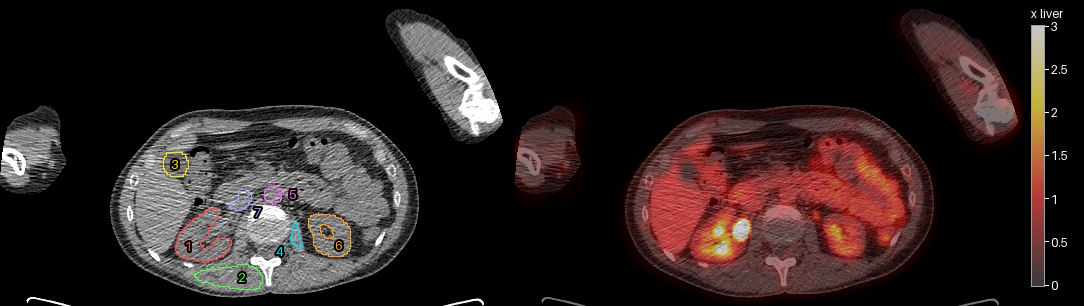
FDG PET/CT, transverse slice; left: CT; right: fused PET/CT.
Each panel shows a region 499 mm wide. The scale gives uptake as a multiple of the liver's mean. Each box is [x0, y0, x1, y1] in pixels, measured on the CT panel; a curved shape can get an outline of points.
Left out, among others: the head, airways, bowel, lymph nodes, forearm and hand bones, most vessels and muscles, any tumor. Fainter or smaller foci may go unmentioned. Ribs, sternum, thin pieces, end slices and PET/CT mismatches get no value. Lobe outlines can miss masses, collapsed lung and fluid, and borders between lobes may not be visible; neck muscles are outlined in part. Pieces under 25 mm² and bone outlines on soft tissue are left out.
The slice passes through the abdomen.
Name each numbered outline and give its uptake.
1: right kidney, mean uptake 1.5 times the liver's
2: right deep back muscles, mean uptake 0.2 times the liver's
3: gallbladder, mean uptake 0.6 times the liver's
4: left psoas
5: aorta, mean uptake 0.9 times the liver's
6: left kidney, mean uptake 1.1 times the liver's
7: inferior vena cava, mean uptake 0.8 times the liver's
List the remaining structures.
Liver: [135, 132, 198, 253] and [213, 140, 254, 148]; mean uptake on this slice 1.0 times the whole liver's mean
Pancreas: [227, 172, 264, 188]; mean uptake 0.7 times the liver's
Left deep back muscles: [275, 261, 344, 289]; mean uptake 0.2 times the liver's
Right psoas: [235, 226, 245, 251]
Left humerus: [462, 105, 484, 133]; mean uptake 0.1 times the liver's
Right humerus: [2, 148, 25, 175]; mean uptake 0.3 times the liver's
Vertebrae (parts of two levels): [249, 206, 283, 219] and [251, 258, 280, 285]
Right ribs: [131, 175, 137, 183] and [127, 206, 133, 220] and [149, 249, 159, 260]
Left ribs: [394, 192, 399, 205] and [375, 232, 384, 243]
On PET there is increased uptake at [197, 238, 214, 255], [198, 224, 208, 236] and [218, 219, 235, 240], in or next to the right kidney (highest among them: peak over 3 x liver, where the scale ends).